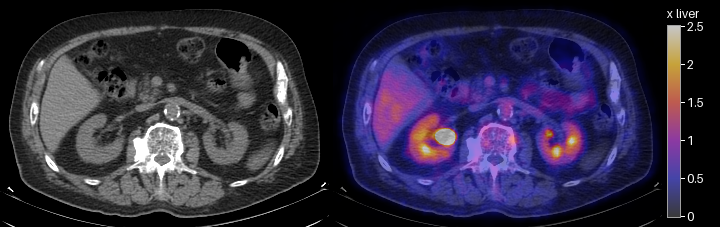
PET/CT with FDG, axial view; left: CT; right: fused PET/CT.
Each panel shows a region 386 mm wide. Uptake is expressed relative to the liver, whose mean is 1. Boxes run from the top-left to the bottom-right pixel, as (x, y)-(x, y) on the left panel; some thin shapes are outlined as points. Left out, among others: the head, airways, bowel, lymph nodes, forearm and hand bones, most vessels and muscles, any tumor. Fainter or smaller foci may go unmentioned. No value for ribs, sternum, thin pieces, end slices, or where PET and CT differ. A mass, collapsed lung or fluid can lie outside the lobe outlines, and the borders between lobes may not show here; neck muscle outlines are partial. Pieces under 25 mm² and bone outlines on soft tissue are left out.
Abdomen.
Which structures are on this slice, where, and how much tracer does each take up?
| Structure | Location | Uptake |
|---|---|---|
| left kidney | (202, 122)-(247, 164) | mean uptake 1.5 times the liver's |
| right kidney | (77, 113)-(123, 162) | mean uptake 1.7 times the liver's |
| liver | (39, 56)-(101, 152) | here 1.0 times the whole liver's mean |
| pancreas | (138, 74)-(159, 101) | mean uptake 0.6 times the liver's |
| spleen | (247, 144)-(272, 170) | - |
| aorta | (164, 103)-(179, 119) | mean uptake 0.9 times the liver's |
| inferior vena cava | (137, 103)-(152, 111) | - |
| left deep back muscles | (167, 174)-(219, 205) | mean uptake 0.4 times the liver's |
| right deep back muscles | (102, 174)-(156, 202) | mean uptake 0.5 times the liver's |
| left psoas | (187, 136)-(197, 162) | - |
| right psoas | (127, 142)-(133, 160) | - |
| vertebra | (128, 123)-(195, 179) | mean uptake 0.8 times the liver's |
| right ribs | (30, 103)-(36, 124) and (45, 155)-(57, 171) and (85, 180)-(98, 184) | - |
| left ribs | (286, 115)-(291, 123) and (275, 148)-(283, 164) and (231, 180)-(247, 185) | - |
On PET there is increased uptake at (220, 147)-(226, 155) and (235, 137)-(242, 144), in or next to the left kidney (highest among them: peak above 2.5 times the liver's mean, the top of the scale). Increased uptake in or close to the right kidney lies at (88, 145)-(98, 154) and (101, 128)-(122, 144); brightest of these: peak above 2.5 times the liver's mean, the top of the scale.